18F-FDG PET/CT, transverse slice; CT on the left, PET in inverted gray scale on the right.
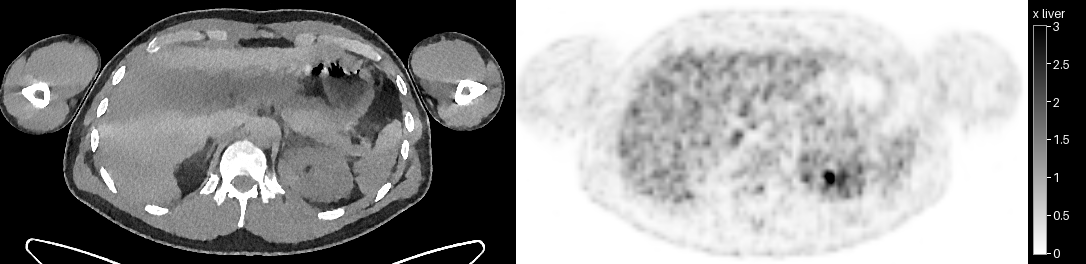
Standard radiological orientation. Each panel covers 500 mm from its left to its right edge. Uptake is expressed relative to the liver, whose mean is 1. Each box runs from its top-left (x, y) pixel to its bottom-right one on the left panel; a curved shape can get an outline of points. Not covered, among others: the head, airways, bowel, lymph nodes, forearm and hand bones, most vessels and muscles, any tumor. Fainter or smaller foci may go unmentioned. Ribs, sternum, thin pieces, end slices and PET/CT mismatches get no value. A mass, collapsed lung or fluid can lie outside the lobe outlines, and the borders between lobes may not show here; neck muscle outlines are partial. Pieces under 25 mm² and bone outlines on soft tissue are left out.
Abdomen.
Left adrenal gland: (285, 128) to (292, 138). Right adrenal gland: (206, 138) to (218, 158). The left kidney is at (279, 148) to (354, 200), mean uptake 1.4 times the liver's. Liver (100, 44) to (329, 203): mean uptake on this slice 1.0 times the whole liver's mean. The pancreas is at (284, 92) to (350, 150), mean uptake 0.7 times the liver's. Spleen (356, 119) to (401, 193): mean uptake 0.9 times the liver's. The stomach is at (305, 55) to (374, 126), mean uptake 0.3 times the liver's. The aorta is at (247, 116) to (278, 141), mean uptake 0.7 times the liver's. Inferior vena cava (209, 110) to (240, 137): mean uptake 0.6 times the liver's. The portal and splenic vein is at outline (299, 122) (335, 132) (348, 139) (354, 145) (354, 149) (348, 150) (340, 142) (314, 132) (299, 131) (297, 126). Left deep back muscles, (248, 200) to (320, 239), mean uptake 0.2 times the liver's. Right deep back muscles, (164, 197) to (237, 235), mean uptake 0.2 times the liver's. The left humerus is at (454, 78) to (487, 104), mean uptake 0.2 times the liver's. The right humerus is at (21, 82) to (49, 106), mean uptake 0.2 times the liver's. The vertebra is at (219, 141) to (266, 180) and outline (229, 187) (242, 194) (252, 188) (255, 190) (255, 197) (250, 197) (244, 205) (243, 223) (240, 227) (238, 222) (241, 217) (241, 205) (237, 198) (230, 197), mean uptake 0.8 times the liver's. Right ribs at (147, 39) to (157, 52) and (112, 66) to (123, 84) and (97, 99) to (106, 116) and (91, 129) to (97, 150) and (101, 168) to (116, 192) and (201, 174) to (219, 193) and (146, 205) to (167, 215). The left ribs are at (397, 76) to (405, 93) and (406, 113) to (413, 130) and (401, 140) to (408, 158) and (266, 175) to (283, 193) and (375, 183) to (390, 201) and (318, 208) to (344, 218).
On PET there is increased uptake at (307, 171) to (331, 186), in or next to the left kidney (peak above 3 times the liver's mean, the top of the scale).